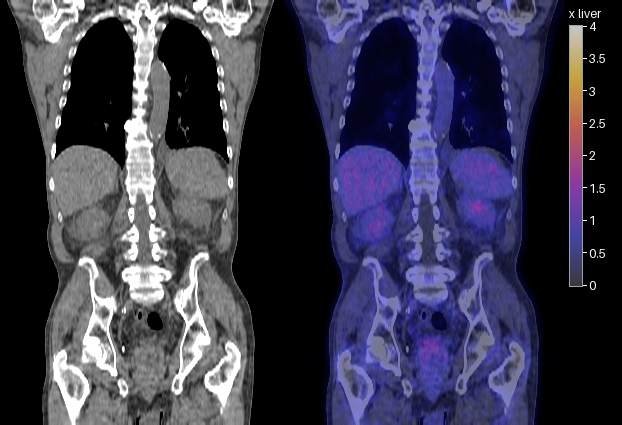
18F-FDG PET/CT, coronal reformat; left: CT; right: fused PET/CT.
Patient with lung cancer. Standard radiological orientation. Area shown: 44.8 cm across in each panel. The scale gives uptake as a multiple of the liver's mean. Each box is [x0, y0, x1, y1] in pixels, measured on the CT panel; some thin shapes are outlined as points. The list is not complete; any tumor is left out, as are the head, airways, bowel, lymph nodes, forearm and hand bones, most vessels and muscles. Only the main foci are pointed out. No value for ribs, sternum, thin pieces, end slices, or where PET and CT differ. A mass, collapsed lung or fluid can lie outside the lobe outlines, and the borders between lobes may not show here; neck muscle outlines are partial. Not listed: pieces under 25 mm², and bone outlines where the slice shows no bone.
The plane lies in the back part of the trunk.
[{"structure": "right adrenal", "location": "[114, 181, 117, 193]"}, {"structure": "left kidney", "location": "[175, 194, 210, 224]", "uptake": "about 1.1 x liver"}, {"structure": "right kidney", "location": "[73, 206, 108, 240]", "uptake": "about 1.0 x liver"}, {"structure": "liver", "location": "[54, 147, 116, 215]", "uptake": "here 1.0 times the whole liver's mean"}, {"structure": "lower lobe of the left lung", "location": "[166, 59, 228, 161]", "uptake": "about 0.3 x liver"}, {"structure": "lower lobe of the right lung", "location": "[56, 69, 132, 165]", "uptake": "about 0.3 x liver"}, {"structure": "upper lobe of the left lung", "location": "[158, 19, 212, 65]", "uptake": "about 0.2 x liver"}, {"structure": "upper lobe of the right lung", "location": "[71, 19, 133, 86]", "uptake": "about 0.2 x liver"}, {"structure": "spleen", "location": "[166, 150, 227, 199]", "uptake": "about 0.9 x liver"}, {"structure": "aorta", "location": "[150, 59, 170, 140]", "uptake": "about 0.7 x liver"}, {"structure": "left paraspinal muscles", "location": "[150, 0, 160, 5]"}, {"structure": "right paraspinal muscles", "location": "[120, 0, 134, 8]"}, {"structure": "left gluteus medius", "location": "[199, 266, 239, 340]", "uptake": "about 0.4 x liver"}, {"structure": "right gluteus medius", "location": "[51, 269, 86, 352]", "uptake": "about 0.5 x liver"}, {"structure": "left gluteus minimus", "location": "[203, 312, 219, 336]"}, {"structure": "right gluteus minimus", "location": "[66, 306, 90, 349]", "uptake": "about 0.6 x liver"}, {"structure": "left psoas muscle", "location": "[158, 197, 168, 224]"}, {"structure": "right psoas muscle", "location": "[114, 197, 124, 233]"}, {"structure": "right iliacus muscle", "location": "[100, 272, 109, 293]"}, {"structure": "left iliac bone, acetabulum and ischium", "location": "[172, 253, 209, 393]", "uptake": "about 0.4 x liver"}, {"structure": "right iliac bone and acetabulum", "location": "[78, 256, 116, 377]", "uptake": "about 0.5 x liver"}, {"structure": "right ischiopubic ramus and ischium", "location": "[117, 378, 127, 396]"}, {"structure": "sacrum", "location": "[130, 291, 162, 302] and [175, 291, 181, 305]", "uptake": "about 0.6 x liver"}, {"structure": "left clavicle", "location": "[194, 0, 206, 11]", "uptake": "about 0.4 x liver"}, {"structure": "right clavicle", "location": "[61, 0, 83, 8]"}, {"structure": "left femur", "location": "[205, 344, 239, 411] and [201, 347, 206, 352]", "uptake": "about 0.3 x liver"}, {"structure": "right femur", "location": "[53, 344, 101, 424]", "uptake": "about 0.4 x liver"}, {"structure": "left humerus", "location": "[223, 0, 251, 24]", "uptake": "about 0.2 x liver"}, {"structure": "right humerus", "location": "[32, 0, 56, 24]", "uptake": "about 0.3 x liver"}, {"structure": "left scapula", "location": "[203, 6, 240, 36]", "uptake": "about 0.5 x liver"}, {"structure": "right scapula", "location": "[42, 0, 77, 43]", "uptake": "about 0.5 x liver"}, {"structure": "vertebrae (parts of 17 levels)", "location": "[135, 0, 150, 11] and [145, 3, 166, 18] and [119, 6, 140, 21] and [133, 19, 155, 40] and [136, 41, 153, 55] and [135, 56, 151, 71] and [134, 69, 148, 83] and [135, 84, 146, 96] and [135, 97, 145, 111] and [128, 112, 143, 127] and [128, 128, 148, 143] and [127, 144, 152, 161] and [125, 162, 154, 183] and [127, 184, 153, 202] and [149, 206, 154, 218] and [128, 209, 133, 221] and [122, 225, 138, 240] and [150, 225, 165, 240] and [123, 244, 137, 258] and [152, 244, 166, 258] and [122, 266, 170, 290]", "uptake": "about 0.7 x liver"}, {"structure": "right ribs", "location": "[93, 12, 113, 21] and [125, 25, 133, 30] and [76, 31, 83, 40] and [133, 37, 135, 40] and [69, 47, 75, 58] and [65, 66, 69, 74] and [63, 81, 69, 90] and [59, 97, 65, 108] and [56, 116, 60, 127] and [51, 144, 55, 158] and [50, 178, 53, 190] and [58, 212, 61, 221]"}, {"structure": "left ribs", "location": "[171, 9, 193, 18] and [157, 22, 165, 30] and [202, 31, 211, 40] and [212, 47, 218, 58] and [218, 69, 223, 77] and [218, 84, 223, 93] and [220, 100, 225, 111] and [223, 122, 228, 133] and [227, 147, 231, 158] and [229, 178, 232, 186] and [223, 209, 226, 218]"}]